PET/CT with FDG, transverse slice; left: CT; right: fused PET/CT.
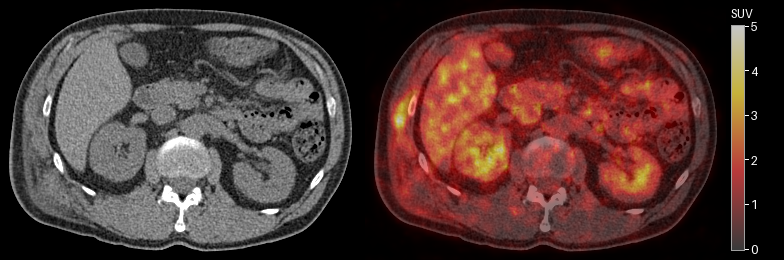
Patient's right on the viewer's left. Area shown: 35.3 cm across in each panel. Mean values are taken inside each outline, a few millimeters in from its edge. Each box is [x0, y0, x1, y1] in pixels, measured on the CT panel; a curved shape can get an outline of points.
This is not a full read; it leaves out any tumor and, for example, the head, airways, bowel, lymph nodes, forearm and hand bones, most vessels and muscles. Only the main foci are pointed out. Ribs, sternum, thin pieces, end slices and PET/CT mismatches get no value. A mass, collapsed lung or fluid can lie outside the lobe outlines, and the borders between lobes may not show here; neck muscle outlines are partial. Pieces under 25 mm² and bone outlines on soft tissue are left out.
Abdomen.
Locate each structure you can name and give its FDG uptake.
Structures:
- Gallbladder: [119, 43, 146, 66]; SUVmean 1.8, below the liver
- Left kidney: [233, 147, 294, 202]; SUVmean 2.2, similar to the liver
- Right kidney: [90, 121, 145, 180]; SUVmean 2.7, above the liver
- Liver: [55, 35, 131, 169]; SUVmean 2.2
- Pancreas: [156, 80, 197, 108]; SUVmean 1.6, below the liver
- Aorta: [181, 115, 206, 137]; SUVmean 1.3, below the liver
- Inferior vena cava: [152, 104, 175, 123]; SUVmean 2.1, similar to the liver
- Left deep back muscles: [190, 201, 263, 239]; SUVmean 0.6
- Right deep back muscles: [95, 198, 174, 236]; SUVmean 0.8
- Left psoas: [212, 155, 218, 180]
- Right psoas: [144, 153, 155, 182]
- Vertebrae (parts of two levels): [159, 137, 198, 152] and [158, 184, 171, 202] and [193, 187, 202, 200] and outline 170,192 177,195 179,204 183,204 187,197 192,194 197,200 197,203 190,203 182,209 183,229 176,229 175,224 181,214 181,206 172,200 167,200
- Right ribs: [44, 95, 52, 114] and [54, 152, 61, 170] and [83, 186, 93, 194]
- Left ribs: [328, 100, 334, 114] and [311, 169, 323, 186] and [265, 208, 277, 213]
Increased uptake in or close to the right kidney lies at [132, 147, 137, 152]; peak SUV 4.5 in this picture.
Further areas of uptake in the abdomen or pelvis: [31, 116, 37, 124]; peak SUV 4.9 in this picture.